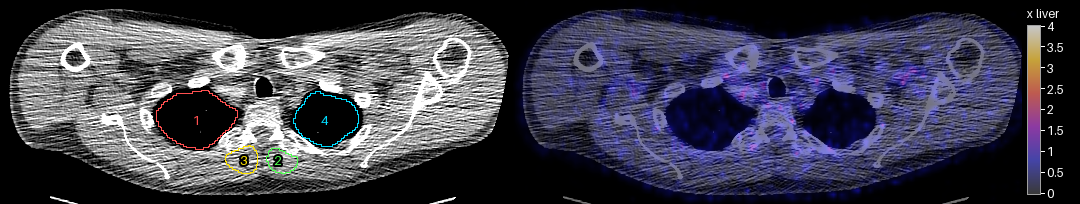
[18F]FDG PET/CT, axial slice; left: CT; right: fused PET/CT.
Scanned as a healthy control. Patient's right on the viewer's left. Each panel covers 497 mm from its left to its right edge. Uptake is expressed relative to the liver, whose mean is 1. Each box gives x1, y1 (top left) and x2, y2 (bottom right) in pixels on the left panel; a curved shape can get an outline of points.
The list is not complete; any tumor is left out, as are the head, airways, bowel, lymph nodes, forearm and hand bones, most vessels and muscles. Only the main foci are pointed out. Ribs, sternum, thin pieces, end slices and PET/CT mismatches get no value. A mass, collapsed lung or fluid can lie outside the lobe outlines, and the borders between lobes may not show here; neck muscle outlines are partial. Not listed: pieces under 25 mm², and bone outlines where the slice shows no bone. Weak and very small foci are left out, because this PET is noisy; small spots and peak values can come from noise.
Lower neck and top of the chest.
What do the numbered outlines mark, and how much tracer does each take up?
1: right upper lobe, mean uptake 0.3 times the liver's
2: left deep back muscles, mean uptake 0.4 times the liver's
3: right deep back muscles, mean uptake 0.4 times the liver's
4: left upper lobe, mean uptake 0.2 times the liver's
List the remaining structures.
Left clavicle: x1=281 y1=47 x2=324 y2=69; mean uptake 0.3 times the liver's
Right clavicle: x1=212 y1=45 x2=245 y2=71; mean uptake 0.4 times the liver's
Left humerus: x1=432 y1=37 x2=471 y2=83; mean uptake 0.1 times the liver's
Right humerus: x1=60 y1=42 x2=90 y2=71; mean uptake 0.2 times the liver's
Left scapula: outline 425,73 440,83 440,98 420,109 405,131 377,149 362,166 369,153 407,124; mean uptake 0.4 times the liver's
Right scapula: outline 103,114 118,114 131,145 154,161 144,159 134,151 127,143 123,130 118,125 108,125 102,121 and x1=156 y1=163 x2=168 y2=178
Vertebrae (parts of two levels): x1=245 y1=105 x2=280 y2=125 and x1=228 y1=128 x2=253 y2=152 and x1=271 y1=130 x2=296 y2=153; mean uptake 0.6 times the liver's
Right ribs: x1=188 y1=79 x2=208 y2=87 and x1=152 y1=85 x2=171 y2=99 and x1=141 y1=109 x2=153 y2=132 and x1=218 y1=128 x2=239 y2=145
Left ribs: x1=320 y1=82 x2=341 y2=92 and x1=355 y1=94 x2=368 y2=107 and outline 366,125 368,130 364,138 342,155 321,155 300,149 287,135 288,131 293,132 328,154 335,152 331,150 342,151 348,148 351,139